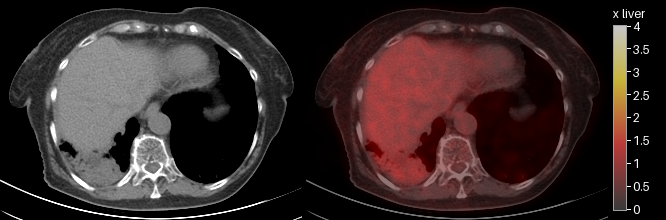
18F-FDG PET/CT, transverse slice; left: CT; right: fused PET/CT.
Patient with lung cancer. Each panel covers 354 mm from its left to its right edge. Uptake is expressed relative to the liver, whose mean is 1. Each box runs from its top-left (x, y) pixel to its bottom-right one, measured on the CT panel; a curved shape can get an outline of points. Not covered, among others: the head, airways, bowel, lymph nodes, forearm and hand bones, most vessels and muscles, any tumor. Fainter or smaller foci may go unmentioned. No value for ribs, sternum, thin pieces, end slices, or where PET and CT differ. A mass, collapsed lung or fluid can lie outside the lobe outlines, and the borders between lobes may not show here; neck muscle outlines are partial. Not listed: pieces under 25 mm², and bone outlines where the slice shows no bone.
Lower chest and upper abdomen.
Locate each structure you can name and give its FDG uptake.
On this slice:
- Liver: (57, 36) to (158, 148); mean uptake on this slice 1.0 times the whole liver's mean
- Left lower lobe: (171, 73) to (257, 182) and (219, 50) to (230, 62); mean uptake 0.3 times the liver's
- Left upper lobe: (218, 46) to (247, 73)
- Spleen: (207, 110) to (220, 116)
- Myocardium: (197, 65) to (205, 70)
- Right ventricle: (164, 46) to (203, 74)
- Aorta: (148, 111) to (171, 133); mean uptake 0.7 times the liver's
- Inferior vena cava: (122, 100) to (145, 117)
- Left deep back muscles: (160, 181) to (200, 195); mean uptake 0.3 times the liver's
- Right deep back muscles: (110, 183) to (150, 197); mean uptake 0.5 times the liver's
- Vertebrae (parts of two levels): (133, 136) to (175, 185) and (151, 186) to (159, 197); mean uptake 0.6 times the liver's
- Right ribs: (79, 36) to (92, 46) and (59, 59) to (67, 69) and (52, 88) to (55, 100) and (51, 123) to (56, 142) and (118, 165) to (136, 185) and (71, 173) to (92, 190)
- Left ribs: (230, 49) to (241, 59) and (250, 70) to (256, 80) and (258, 100) to (261, 111) and (249, 134) to (257, 154) and (169, 161) to (179, 174) and (205, 179) to (227, 189)